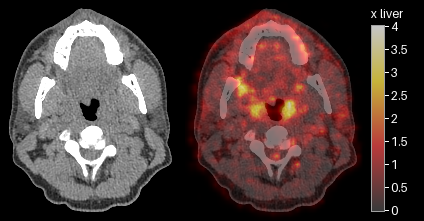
18F-FDG PET/CT, axial view; CT on the left, PET fused with CT on the right.
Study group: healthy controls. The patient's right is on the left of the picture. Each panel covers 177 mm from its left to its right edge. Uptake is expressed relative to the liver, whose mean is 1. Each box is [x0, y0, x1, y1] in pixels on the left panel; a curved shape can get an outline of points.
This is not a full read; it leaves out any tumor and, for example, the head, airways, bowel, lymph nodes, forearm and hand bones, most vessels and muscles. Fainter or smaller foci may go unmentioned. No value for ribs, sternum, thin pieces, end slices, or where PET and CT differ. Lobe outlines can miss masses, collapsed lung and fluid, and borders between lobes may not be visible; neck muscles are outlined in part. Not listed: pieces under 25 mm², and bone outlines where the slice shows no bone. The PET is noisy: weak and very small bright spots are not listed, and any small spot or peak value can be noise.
Level of the upper cervical spine.
| Structure | Location |
|---|---|
| cervical vertebrae (parts of two levels) | [82, 126, 102, 142] and [60, 130, 68, 140] and [66, 141, 77, 149] and [97, 143, 104, 148] and outline 69,146 77,147 79,156 88,161 97,160 105,153 104,160 97,167 93,177 94,166 90,163 85,164 85,171 87,172 85,176 83,167 68,151 and [103, 146, 114, 154] |
A focus of increased uptake lies at the level of the upper neck, left of the midline, in front of the spine, at [93, 98, 121, 123]; peak uptake 3.8 times the liver's mean. There is a focus of increased uptake at the level of the upper neck, right of the midline, in front of the spine (peak uptake 3.3 times the liver's mean), at [45, 72, 91, 119]. A focus of increased uptake lies at the level of the upper neck, left of the midline, in front of the spine, at [109, 83, 118, 92]; peak uptake 2.4 times the liver's mean. A focus of increased uptake lies at the level of the upper neck, over 4 cm in front of the spine, at [103, 25, 124, 60]; peak uptake 2.2 times the liver's mean. There is a focus of increased uptake at the level of the upper neck, over 4 cm in front of the spine (peak uptake 2.0 times the liver's mean), at [71, 43, 81, 49]. There is a focus of increased uptake at the level of the upper neck, over 4 cm in front of the spine (peak uptake 2.0 times the liver's mean), at [65, 56, 69, 62].